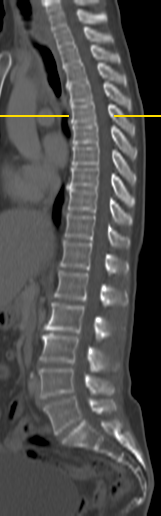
Sagittal CT along the spine; the yellow line, broken over the vertebra, marks the level of the next picture.
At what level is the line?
The line runs through the body of T6.
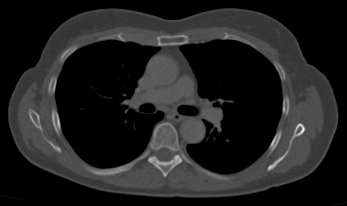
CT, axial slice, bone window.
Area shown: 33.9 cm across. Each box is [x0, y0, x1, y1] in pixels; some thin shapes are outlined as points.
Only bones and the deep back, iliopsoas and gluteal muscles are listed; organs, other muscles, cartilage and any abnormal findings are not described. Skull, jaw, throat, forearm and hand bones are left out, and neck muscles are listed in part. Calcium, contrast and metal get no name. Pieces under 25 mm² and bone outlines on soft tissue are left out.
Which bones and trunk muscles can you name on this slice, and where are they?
Labeled structures:
- T6 vertebra: [151, 123, 177, 151] and [148, 156, 181, 175]
- Left 3rd rib: [225, 35, 256, 48]
- Left 4th rib: [275, 63, 284, 80]
- Left 5th rib: [283, 96, 288, 115]
- Left 6th rib: [268, 132, 281, 155]
- Left 7th rib: [180, 150, 206, 174]
- Right 3rd rib: [97, 33, 122, 40]
- Right 4th rib: [60, 47, 76, 62]
- Right 5th rib: [49, 78, 56, 94]
- Right 6th rib: [52, 110, 60, 135]
- Right 7th rib: [88, 147, 150, 174]
- Sternum: [156, 35, 187, 45]
- Left scapula: [268, 123, 304, 169]
- Right scapula: [29, 109, 60, 151]
- Left deep back muscles: [169, 167, 201, 185]
- Right deep back muscles: [131, 166, 161, 183]